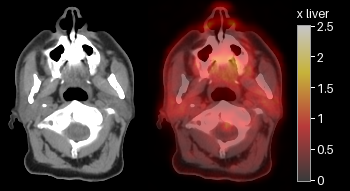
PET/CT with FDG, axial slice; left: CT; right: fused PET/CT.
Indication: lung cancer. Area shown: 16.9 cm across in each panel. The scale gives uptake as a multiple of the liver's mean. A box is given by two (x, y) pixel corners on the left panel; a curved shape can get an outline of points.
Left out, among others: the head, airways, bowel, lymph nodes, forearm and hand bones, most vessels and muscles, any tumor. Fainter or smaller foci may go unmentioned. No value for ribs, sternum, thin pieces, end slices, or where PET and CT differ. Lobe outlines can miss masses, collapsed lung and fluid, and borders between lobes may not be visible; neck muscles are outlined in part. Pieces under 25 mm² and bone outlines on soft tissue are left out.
Level of the upper cervical spine.
[{"structure": "cervical vertebrae (parts of two levels)", "location": "outline (74, 101) (82, 106) (95, 108) (100, 113) (100, 122) (88, 120) (80, 106) (73, 106) (63, 128) (55, 130) (38, 126) (48, 116) and outline (74, 107) (80, 107) (83, 111) (83, 119) (86, 122) (90, 121) (98, 128) (95, 138) (81, 145) (75, 156) (72, 155) (71, 142) (87, 140) (91, 130) (85, 122) (75, 120) (72, 110) and (107, 109)-(113, 113)", "uptake": "mean uptake 0.7 times the liver's"}]